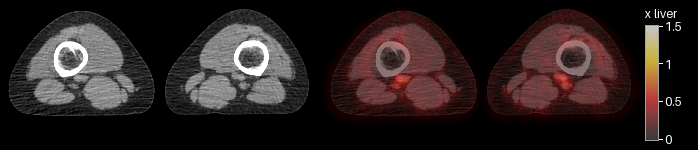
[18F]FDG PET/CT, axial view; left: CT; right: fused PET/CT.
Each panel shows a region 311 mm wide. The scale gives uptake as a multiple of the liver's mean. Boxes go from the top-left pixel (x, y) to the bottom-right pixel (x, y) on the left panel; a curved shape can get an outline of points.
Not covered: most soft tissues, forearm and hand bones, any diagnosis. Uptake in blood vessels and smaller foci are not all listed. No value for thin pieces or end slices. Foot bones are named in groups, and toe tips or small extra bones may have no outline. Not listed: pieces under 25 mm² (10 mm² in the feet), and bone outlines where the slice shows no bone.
Thighs.
| Structure | Location | Uptake |
|---|---|---|
| left femur | (234, 40) to (268, 75) | about 0.1 x liver |
| right femur | (53, 41) to (87, 76) | about 0.1 x liver |